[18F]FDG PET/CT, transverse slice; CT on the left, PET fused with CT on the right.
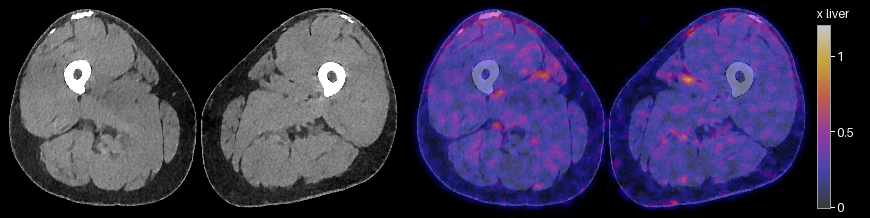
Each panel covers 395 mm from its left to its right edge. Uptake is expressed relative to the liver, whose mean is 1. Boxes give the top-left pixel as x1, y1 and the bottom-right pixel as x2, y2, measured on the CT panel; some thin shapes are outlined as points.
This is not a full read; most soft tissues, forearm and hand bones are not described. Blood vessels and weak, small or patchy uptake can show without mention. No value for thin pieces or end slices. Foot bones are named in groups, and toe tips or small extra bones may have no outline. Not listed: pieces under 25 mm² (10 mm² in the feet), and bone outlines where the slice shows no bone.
Thigh level.
On this slice:
Left femur: x1=318 y1=61 x2=346 y2=95; mean uptake 0.1 times the liver's
Right femur: x1=64 y1=59 x2=91 y2=94; mean uptake 0.2 times the liver's